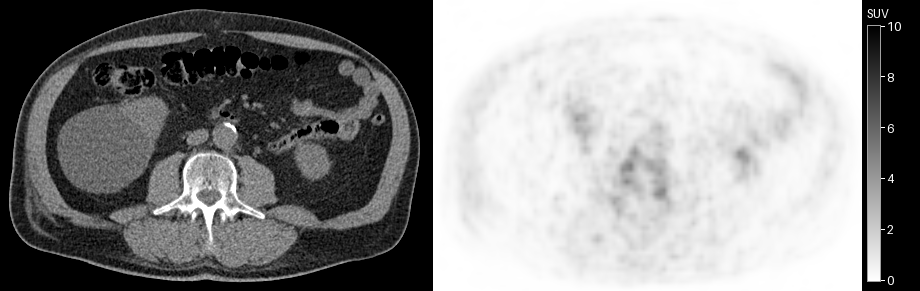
[18F]FDG PET/CT, axial view; CT on the left, PET in inverted gray scale on the right.
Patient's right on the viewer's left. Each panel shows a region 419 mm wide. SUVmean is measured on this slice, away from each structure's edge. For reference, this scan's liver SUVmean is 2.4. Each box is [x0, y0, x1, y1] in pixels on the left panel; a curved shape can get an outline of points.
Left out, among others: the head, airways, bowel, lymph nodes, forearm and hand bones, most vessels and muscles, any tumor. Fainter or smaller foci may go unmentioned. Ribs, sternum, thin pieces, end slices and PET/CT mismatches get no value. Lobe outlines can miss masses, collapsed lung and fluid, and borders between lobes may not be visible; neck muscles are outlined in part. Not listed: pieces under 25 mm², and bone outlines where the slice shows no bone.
Abdomen.
[{"structure": "left kidney", "location": "[295, 144, 329, 178]", "uptake": "SUVmean about 2.6, similar to the liver"}, {"structure": "right kidney", "location": "[99, 96, 167, 189]", "uptake": "SUVmean about 1.1, below the liver"}, {"structure": "aorta", "location": "[211, 122, 237, 147]", "uptake": "SUVmean about 1.9, below the liver"}, {"structure": "inferior vena cava", "location": "[187, 128, 207, 144]", "uptake": "SUVmean about 0.9, well below the liver"}, {"structure": "left deep back muscles", "location": "[216, 218, 292, 264]", "uptake": "SUVmean about 1.0"}, {"structure": "right deep back muscles", "location": "[127, 214, 204, 261]", "uptake": "SUVmean about 1.0"}, {"structure": "left psoas", "location": "[239, 157, 274, 204]", "uptake": "SUVmean about 1.0"}, {"structure": "right psoas", "location": "[148, 156, 180, 201]", "uptake": "SUVmean about 1.3"}, {"structure": "vertebra", "location": "outline 201,153 217,153 232,162 235,195 242,204 263,214 263,218 243,210 238,210 231,218 221,207 216,207 208,230 204,211 198,206 192,210 171,207 155,213 182,195 185,164", "uptake": "SUVmean about 2.7 outside the focus"}]
On PET there is increased uptake at [305, 152, 309, 156], in or next to the left kidney (peak SUV 4.3 in this picture).
A focus of increased uptake lies in the spine, at [189, 162, 199, 170]; peak SUV 5.0 in this picture.